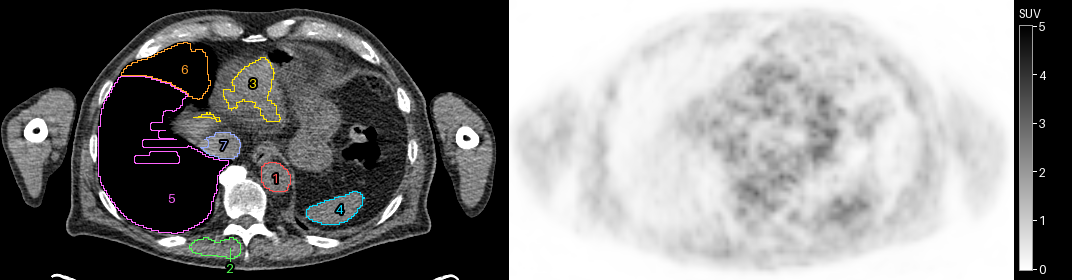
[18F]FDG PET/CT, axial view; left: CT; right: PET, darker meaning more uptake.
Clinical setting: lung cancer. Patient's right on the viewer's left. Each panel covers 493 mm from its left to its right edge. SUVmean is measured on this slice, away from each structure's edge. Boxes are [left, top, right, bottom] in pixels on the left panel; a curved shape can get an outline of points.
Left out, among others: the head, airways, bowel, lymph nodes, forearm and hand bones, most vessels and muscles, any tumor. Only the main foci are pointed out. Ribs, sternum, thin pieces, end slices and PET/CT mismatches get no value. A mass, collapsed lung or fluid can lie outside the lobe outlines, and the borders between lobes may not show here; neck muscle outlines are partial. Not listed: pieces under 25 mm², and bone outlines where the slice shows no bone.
Level of the lung bases and upper abdomen.
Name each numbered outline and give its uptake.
1: aorta, SUVmean 1.8
2: right deep back muscles, SUVmean 1.1
3: liver
4: spleen, SUVmean 2.0
5: right lower lobe, SUVmean 0.3
6: right middle lobe, SUVmean 0.2
7: inferior vena cava, SUVmean 1.7
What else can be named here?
Stomach: [288, 92, 340, 170] and [268, 49, 297, 82]; SUVmean 1.9
Left deep back muscles: [252, 239, 308, 259]; SUVmean 0.9
Left humerus: [456, 126, 478, 148]; SUVmean 0.7
Right humerus: [24, 118, 47, 142]; SUVmean 0.5
Vertebra: [223, 179, 265, 218] and [224, 225, 273, 245]; SUVmean 1.8
Right ribs: [137, 46, 145, 56] and [100, 80, 113, 102] and [91, 134, 96, 161] and [98, 189, 117, 216] and [157, 237, 183, 245]
Left ribs: [357, 41, 377, 62] and [397, 88, 408, 111] and [409, 140, 416, 161] and [378, 196, 400, 222] and [309, 237, 339, 247]